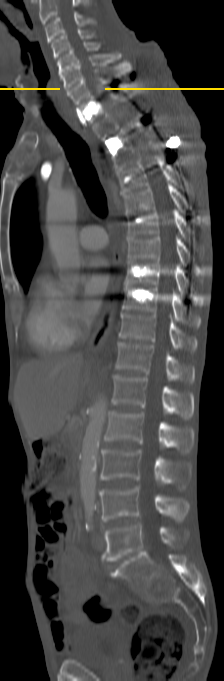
Sagittal CT along the spine; the yellow line, broken over the vertebra, marks the level of the next picture.
The line crosses the C7 vertebral body.
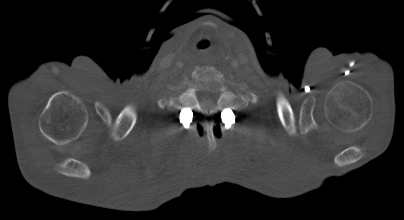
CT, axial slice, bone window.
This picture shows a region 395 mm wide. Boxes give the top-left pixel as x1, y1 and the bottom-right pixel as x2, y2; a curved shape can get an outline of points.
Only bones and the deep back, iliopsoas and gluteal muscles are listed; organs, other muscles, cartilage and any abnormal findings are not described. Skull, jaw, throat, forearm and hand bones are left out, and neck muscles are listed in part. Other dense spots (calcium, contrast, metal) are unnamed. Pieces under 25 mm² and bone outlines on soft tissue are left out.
Part of C6: x1=195 y1=66 x2=217 y2=71. C7: x1=169 y1=71 x2=226 y2=105 and x1=232 y1=83 x2=246 y2=88. Part of T1: x1=167 y1=95 x2=222 y2=113 and x1=226 y1=92 x2=248 y2=110 and x1=203 y1=123 x2=216 y2=148. The left clavicle is at x1=277 y1=91 x2=300 y2=137. Right clavicle at x1=106 y1=103 x2=136 y2=142. Left humerus: x1=324 y1=80 x2=372 y2=133. The right humerus is at x1=39 y1=90 x2=88 y2=147. Left scapula at x1=297 y1=97 x2=333 y2=138 and x1=334 y1=145 x2=364 y2=166. Right scapula: x1=56 y1=157 x2=90 y2=178 and outline 97,102 107,109 114,120 113,126 105,132 88,138 87,135 99,132 104,126 104,122 95,107. Left paraspinal muscles (part): x1=217 y1=142 x2=241 y2=155. Right paraspinal muscles (part): x1=174 y1=136 x2=185 y2=153. Right rib: x1=158 y1=99 x2=167 y2=107. Left rib: x1=247 y1=93 x2=256 y2=102.